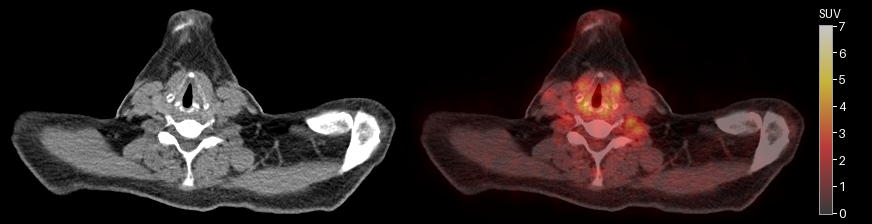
FDG PET/CT, transverse slice; left: CT; right: fused PET/CT.
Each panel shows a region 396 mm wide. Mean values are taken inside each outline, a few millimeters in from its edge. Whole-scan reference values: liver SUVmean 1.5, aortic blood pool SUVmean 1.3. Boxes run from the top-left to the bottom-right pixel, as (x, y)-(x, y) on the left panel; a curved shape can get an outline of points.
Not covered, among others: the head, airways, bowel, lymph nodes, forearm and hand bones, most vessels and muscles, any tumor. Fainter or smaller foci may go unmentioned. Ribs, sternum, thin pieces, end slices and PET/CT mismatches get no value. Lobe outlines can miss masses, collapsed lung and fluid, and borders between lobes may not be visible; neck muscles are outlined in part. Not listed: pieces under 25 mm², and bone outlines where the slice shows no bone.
The slice passes through the lower neck.
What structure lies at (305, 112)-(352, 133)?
Left clavicle, SUVmean about 0.5.
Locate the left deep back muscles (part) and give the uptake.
At (195, 154)-(225, 181); SUVmean about 1.0.
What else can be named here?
Right thyroid lobe: (153, 96)-(164, 111)
Left scapula: (338, 111)-(379, 172); SUVmean about 0.4
Cervical vertebrae (parts of two levels): (166, 116)-(214, 136) and outline (160, 133) (168, 133) (174, 137) (180, 149) (186, 153) (196, 150) (200, 143) (209, 137) (217, 137) (222, 141) (201, 147) (187, 164) (186, 157) (177, 145) (174, 142) (161, 141) (158, 136) and (186, 177)-(191, 184); SUVmean about 1.8
Right deep back muscles (part): (147, 151)-(177, 176); SUVmean about 1.1
Focal uptake in the lower neck, near the midline, next to the spine, at (167, 80)-(213, 119): peak SUV 4.5 in this picture. There is a focus of increased uptake in the lower neck, left of the midline, beside the spine (peak SUV 3.9 in this picture), at (215, 116)-(234, 136). There is a focus of increased uptake in the lower neck, right of the midline, next to the spine (peak SUV 2.8 in this picture), at (154, 116)-(162, 122).